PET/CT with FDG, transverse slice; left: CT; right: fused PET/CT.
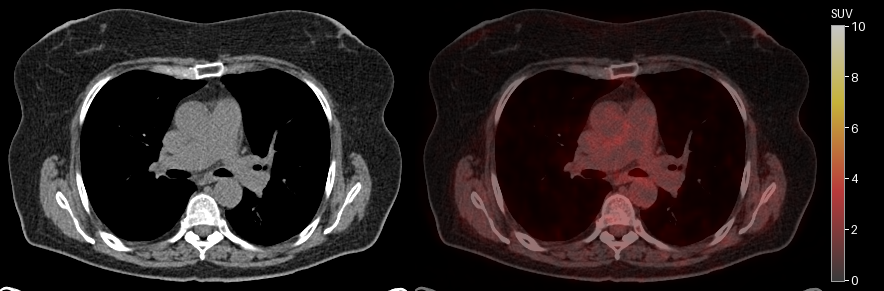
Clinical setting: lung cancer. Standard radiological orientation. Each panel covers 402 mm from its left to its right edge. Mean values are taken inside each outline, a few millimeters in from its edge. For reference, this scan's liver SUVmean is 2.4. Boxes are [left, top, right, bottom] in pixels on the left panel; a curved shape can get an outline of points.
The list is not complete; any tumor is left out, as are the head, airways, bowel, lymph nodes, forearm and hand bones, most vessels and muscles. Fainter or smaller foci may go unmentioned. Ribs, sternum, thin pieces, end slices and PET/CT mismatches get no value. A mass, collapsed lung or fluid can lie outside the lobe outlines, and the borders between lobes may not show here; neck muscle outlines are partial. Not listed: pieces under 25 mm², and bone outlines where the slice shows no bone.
Thoracic level.
On this slice:
Lower lobe of the left lung: [227, 190, 309, 244]; mean SUV 0.7, well below the liver
Lower lobe of the right lung: outline 182,180 189,180 195,187 172,226 150,240 127,240 150,227 161,216
Upper lobe of the left lung: [222, 70, 329, 218]; mean SUV 0.4, well below the liver
Upper lobe of the right lung: [81, 71, 204, 238]; mean SUV 0.4, well below the liver
Aorta: [174, 102, 207, 136] and [213, 179, 241, 209]; mean SUV 1.5, below the liver
Pulmonary artery: outline 222,99 235,100 240,107 235,147 238,155 254,171 263,174 264,183 258,189 242,184 221,159 214,159 198,169 162,166 167,157 183,150 208,129 211,111; mean SUV 1.5, below the liver
Left paraspinal muscles: [208, 244, 246, 263]; mean SUV 0.8
Right paraspinal muscles: [159, 244, 197, 261]; mean SUV 0.8
Left scapula: [324, 184, 360, 232]
Right scapula: [56, 192, 93, 242]
Sternum: [192, 62, 223, 78]
Vertebrae (parts of two levels): [185, 194, 220, 227] and [187, 231, 198, 238] and [208, 231, 221, 240] and [185, 236, 221, 253]; mean SUV 1.7
Right ribs: [81, 77, 107, 123] and [77, 174, 89, 213] and [169, 221, 186, 241] and [101, 233, 130, 250]
Left ribs: [307, 82, 330, 121] and [325, 162, 334, 196] and [295, 219, 318, 244] and [220, 220, 256, 250]